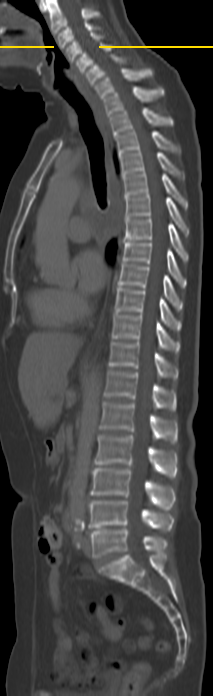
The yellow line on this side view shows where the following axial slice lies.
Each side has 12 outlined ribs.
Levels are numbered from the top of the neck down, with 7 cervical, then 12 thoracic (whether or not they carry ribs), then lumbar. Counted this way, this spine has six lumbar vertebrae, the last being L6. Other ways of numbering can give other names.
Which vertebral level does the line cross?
The line runs through the body of C4.
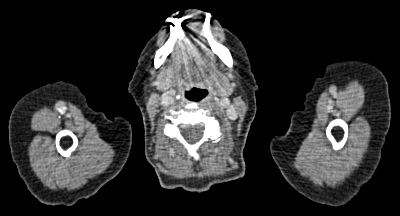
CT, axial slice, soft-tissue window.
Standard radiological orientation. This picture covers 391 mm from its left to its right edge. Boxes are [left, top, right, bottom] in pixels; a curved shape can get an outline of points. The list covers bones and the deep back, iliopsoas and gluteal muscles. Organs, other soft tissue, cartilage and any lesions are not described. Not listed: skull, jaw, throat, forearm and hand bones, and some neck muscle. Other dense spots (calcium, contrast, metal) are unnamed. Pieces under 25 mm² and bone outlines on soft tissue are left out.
On this slice:
Part of C3: [186, 102, 197, 107]
C4 vertebra: outline 170,109 184,113 197,113 200,109 206,111 205,115 217,122 219,139 204,135 206,123 203,121 176,124 166,118 172,115
Part of C5: outline 166,125 175,126 180,136 189,145 195,145 205,137 195,149 197,159 190,155 177,135 170,136 164,132
Left humerus: [326, 119, 347, 150]
Right humerus: [56, 130, 77, 157]